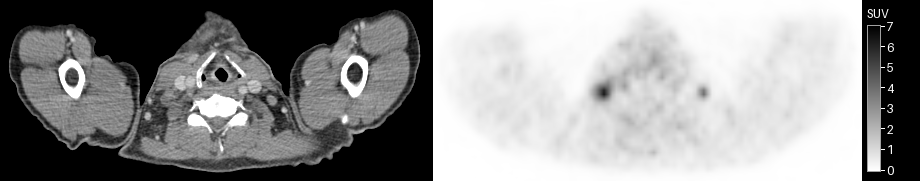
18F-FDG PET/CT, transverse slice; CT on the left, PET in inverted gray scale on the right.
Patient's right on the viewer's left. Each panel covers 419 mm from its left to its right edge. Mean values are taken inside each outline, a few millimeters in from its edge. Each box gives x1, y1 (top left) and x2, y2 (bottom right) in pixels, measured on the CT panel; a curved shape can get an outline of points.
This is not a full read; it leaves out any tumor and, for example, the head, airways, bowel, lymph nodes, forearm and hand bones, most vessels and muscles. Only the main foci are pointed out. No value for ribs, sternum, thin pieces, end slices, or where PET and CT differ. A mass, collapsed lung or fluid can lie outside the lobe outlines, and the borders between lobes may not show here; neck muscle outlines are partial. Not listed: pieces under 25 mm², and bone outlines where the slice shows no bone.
The slice passes through the lower neck.
The left deep back muscles (part) are at x1=225 y1=129 x2=248 y2=151, SUVmean 1.0. Right deep back muscles (part) x1=185 y1=132 x2=208 y2=151: SUVmean 1.1. Left humerus x1=340 y1=56 x2=367 y2=98: SUVmean 0.5. Right humerus x1=59 y1=60 x2=84 y2=99: SUVmean 0.8. Left scapula at x1=341 y1=115 x2=349 y2=124. Cervical vertebrae (parts of two levels), x1=191 y1=96 x2=243 y2=116 and x1=232 y1=113 x2=246 y2=122 and x1=187 y1=114 x2=202 y2=121 and x1=187 y1=120 x2=208 y2=127 and x1=230 y1=122 x2=243 y2=125, SUVmean 1.2.
Focal uptake in the lower neck, far right of the midline, at x1=162 y1=82 x2=177 y2=100: peak SUV 6.1 in this picture.